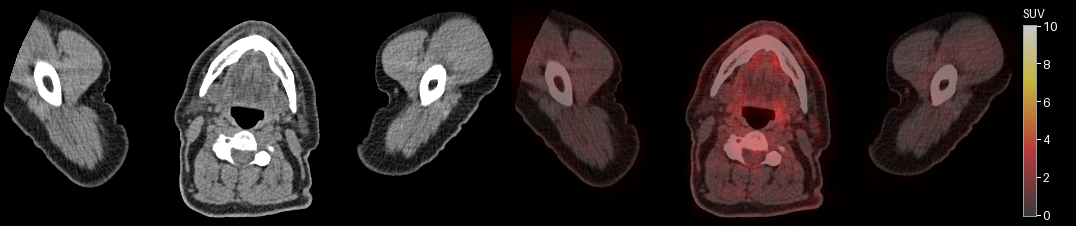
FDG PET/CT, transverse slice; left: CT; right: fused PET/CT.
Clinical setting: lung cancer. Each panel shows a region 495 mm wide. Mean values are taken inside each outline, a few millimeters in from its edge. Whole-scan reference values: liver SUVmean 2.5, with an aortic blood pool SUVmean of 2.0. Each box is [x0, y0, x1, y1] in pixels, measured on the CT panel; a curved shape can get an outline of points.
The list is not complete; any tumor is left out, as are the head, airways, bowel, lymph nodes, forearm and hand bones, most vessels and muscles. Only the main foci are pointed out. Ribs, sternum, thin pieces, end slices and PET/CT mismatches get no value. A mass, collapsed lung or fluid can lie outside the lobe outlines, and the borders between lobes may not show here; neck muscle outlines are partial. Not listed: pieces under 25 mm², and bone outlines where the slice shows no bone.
Level of the middle cervical spine.
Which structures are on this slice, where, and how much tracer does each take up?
Left humerus, [420, 64, 446, 104], mean SUV 0.8. The right humerus is at [34, 60, 60, 104], mean SUV 0.8. The cervical vertebrae (parts of two levels) are at [214, 131, 256, 162] and [258, 151, 268, 156] and [252, 154, 268, 165], mean SUV 2.4.
A focus of increased uptake lies at the level of the middle of the neck, left of the midline, in front of the spine, at [266, 106, 269, 115]; SUV up to 4.0 here.